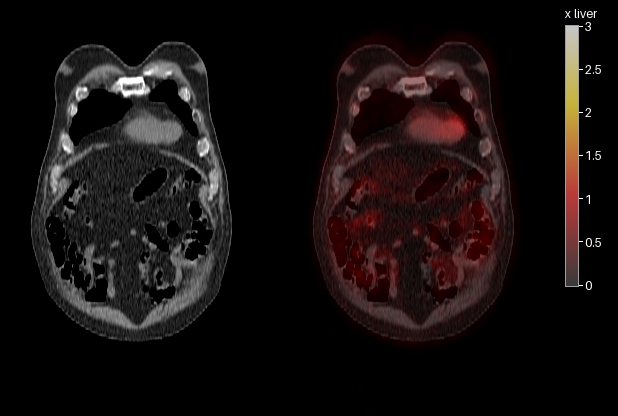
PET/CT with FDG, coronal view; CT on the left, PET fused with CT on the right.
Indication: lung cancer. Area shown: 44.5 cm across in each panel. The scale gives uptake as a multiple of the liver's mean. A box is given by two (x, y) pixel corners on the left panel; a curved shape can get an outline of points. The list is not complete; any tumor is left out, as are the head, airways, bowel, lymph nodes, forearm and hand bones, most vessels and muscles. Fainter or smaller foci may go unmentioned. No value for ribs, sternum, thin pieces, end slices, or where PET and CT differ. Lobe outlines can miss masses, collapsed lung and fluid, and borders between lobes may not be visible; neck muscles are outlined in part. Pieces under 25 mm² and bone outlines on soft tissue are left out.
The plane lies in the front part of the trunk.
Right middle lobe (70, 94)-(128, 143): mean uptake 0.1 times the liver's. The left upper lobe is at outline (165, 81) (172, 81) (175, 84) (176, 96) (181, 103) (186, 103) (188, 106) (189, 118) (194, 125) (194, 130) (189, 130) (180, 116) (173, 112) (173, 109) (170, 108) (170, 103) (166, 102) (165, 99) (151, 99) (151, 94). Stomach, (131, 166)-(168, 199), mean uptake 0.2 times the liver's. Myocardium: (163, 122)-(180, 140). Right ventricle, (125, 113)-(164, 143), mean uptake 0.5 times the liver's. The sternum is at (119, 78)-(144, 96).